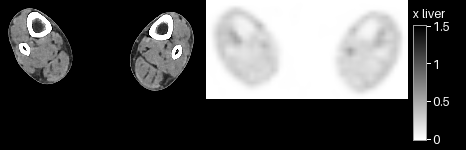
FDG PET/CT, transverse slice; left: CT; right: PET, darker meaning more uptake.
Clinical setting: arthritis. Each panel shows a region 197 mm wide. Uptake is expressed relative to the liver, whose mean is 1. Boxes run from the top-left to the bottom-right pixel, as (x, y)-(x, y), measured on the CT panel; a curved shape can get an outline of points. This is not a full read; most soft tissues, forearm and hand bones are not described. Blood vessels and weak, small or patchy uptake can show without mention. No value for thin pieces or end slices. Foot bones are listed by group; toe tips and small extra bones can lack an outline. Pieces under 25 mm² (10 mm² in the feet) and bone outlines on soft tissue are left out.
The slice passes through the lower legs.
The left fibula is at (171, 45)-(182, 59). Right fibula at (19, 43)-(30, 56). Left tibia, (150, 14)-(173, 40), mean uptake 0.1 times the liver's. The right tibia is at (27, 12)-(50, 37), mean uptake 0.1 times the liver's.